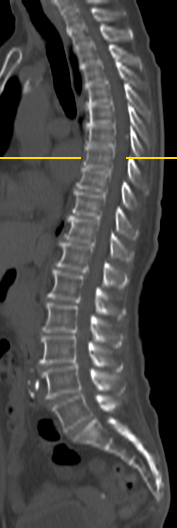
Sagittal CT along the spine; the yellow line, broken over the vertebra, marks the level of the next picture.
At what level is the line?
The line runs through the body of T8.
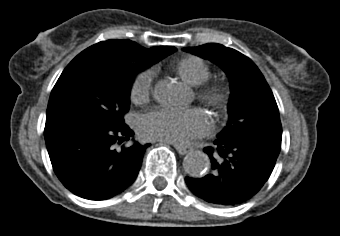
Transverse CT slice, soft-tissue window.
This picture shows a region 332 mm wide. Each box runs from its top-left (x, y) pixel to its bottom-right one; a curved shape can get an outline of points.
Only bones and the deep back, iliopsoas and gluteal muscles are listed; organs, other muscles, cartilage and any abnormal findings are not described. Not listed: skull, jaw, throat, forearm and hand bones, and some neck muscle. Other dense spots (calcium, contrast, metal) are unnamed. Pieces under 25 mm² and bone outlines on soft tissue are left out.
Part of T7: (153, 198) to (161, 210). T8 vertebra at outline (161, 147) (174, 156) (174, 184) (189, 203) (182, 204) (174, 195) (162, 192) (168, 184) (163, 175) (156, 175) (151, 181) (155, 192) (145, 192) (128, 201) (130, 193) (145, 183) (148, 154). Left 4th rib: (232, 44) to (251, 57). Left 5th rib at (273, 90) to (283, 112). Left 6th rib: (282, 131) to (289, 153). Left 7th rib: (267, 164) to (280, 189). Left 8th rib at outline (179, 176) (185, 191) (208, 207) (235, 208) (245, 204) (251, 206) (235, 215) (219, 215) (199, 209) (177, 185). The right 4th rib is at (96, 34) to (104, 41). Right 5th rib: (47, 70) to (61, 90). Right 6th rib: (38, 114) to (44, 133). Right 7th rib: (42, 150) to (52, 175). Right 8th rib at outline (141, 172) (142, 182) (124, 200) (117, 203) (88, 207) (76, 203) (70, 197) (77, 196) (87, 201) (108, 201) (119, 198) (134, 187). The sternum is at (145, 32) to (186, 45). Left deep back muscles at (161, 199) to (197, 218). Right deep back muscles: (122, 196) to (152, 214).